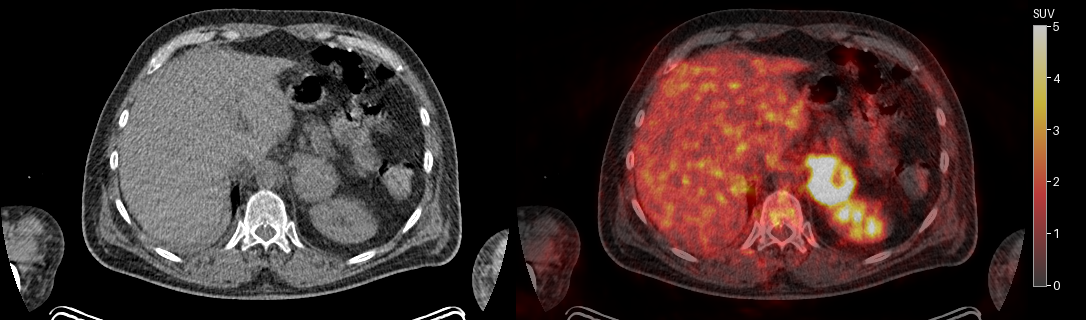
FDG PET/CT, transverse slice; CT on the left, PET fused with CT on the right.
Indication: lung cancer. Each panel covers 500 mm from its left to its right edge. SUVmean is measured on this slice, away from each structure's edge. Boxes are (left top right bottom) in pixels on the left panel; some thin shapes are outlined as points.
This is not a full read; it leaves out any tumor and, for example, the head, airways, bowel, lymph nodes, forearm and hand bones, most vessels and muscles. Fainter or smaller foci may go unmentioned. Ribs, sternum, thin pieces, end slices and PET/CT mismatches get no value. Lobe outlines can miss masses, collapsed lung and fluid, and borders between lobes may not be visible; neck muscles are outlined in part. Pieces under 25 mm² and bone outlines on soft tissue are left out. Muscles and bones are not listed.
Abdomen.
The left kidney is at (309 199 376 242), SUVmean 3.2. Liver, (120 50 294 250), SUVmean 1.8. Pancreas (304 119 337 159): SUVmean 1.1. Stomach, (286 71 327 110), SUVmean 0.5. The aorta is at (258 165 284 188), SUVmean 1.2. The inferior vena cava is at (229 159 243 173).
Increased uptake in or close to the left kidney lies at (322 204 333 219), (336 210 345 222) and (351 219 359 234); highest among them: peak above SUV 5, the top of the scale.
Further areas of uptake in the abdomen or pelvis: (291 157 337 205); peak above SUV 5, the top of the scale.